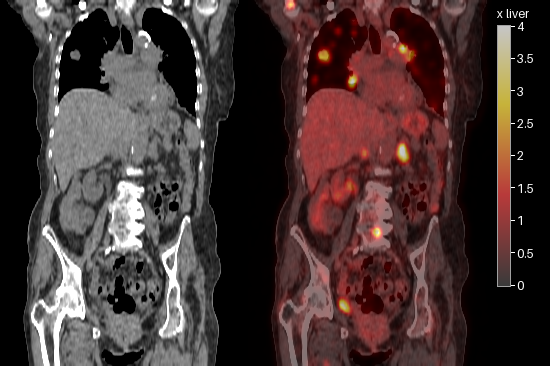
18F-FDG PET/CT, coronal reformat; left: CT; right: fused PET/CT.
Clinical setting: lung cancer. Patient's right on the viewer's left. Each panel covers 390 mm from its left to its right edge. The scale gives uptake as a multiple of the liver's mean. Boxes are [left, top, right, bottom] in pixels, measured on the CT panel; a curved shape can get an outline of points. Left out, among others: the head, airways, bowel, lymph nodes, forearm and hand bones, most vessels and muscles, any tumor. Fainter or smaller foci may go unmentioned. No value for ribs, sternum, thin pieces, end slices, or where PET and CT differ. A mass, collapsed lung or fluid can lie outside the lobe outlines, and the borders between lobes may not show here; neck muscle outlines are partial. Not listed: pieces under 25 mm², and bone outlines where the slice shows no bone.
The plane lies in the middle of the trunk.
Left adrenal gland: [153, 138, 156, 143]. Urinary bladder at [92, 303, 96, 309]. Right kidney [83, 169, 102, 202] and [103, 163, 110, 168]: mean uptake 1.3 times the liver's. The liver is at [53, 91, 134, 190], mean uptake on this slice 1.0 times the whole liver's mean. Right lower lobe at outline 59,84 99,84 99,87 100,88 106,88 107,87 107,84 107,87 106,88 106,90 97,90 97,88 96,87 71,87 70,88 70,90 66,90 65,91 65,93 63,93 62,94 62,96 61,96 60,97 60,99 58,99 58,94 59,93. Right middle lobe, [60, 66, 104, 83], mean uptake 0.4 times the liver's. The left upper lobe is at [143, 9, 196, 115], mean uptake 0.5 times the liver's. The right upper lobe is at [60, 9, 118, 68], mean uptake 0.4 times the liver's away from the focus. Pancreas at [163, 135, 172, 149]. Spleen [184, 119, 199, 149]: mean uptake 0.7 times the liver's. Stomach [149, 109, 180, 134]: mean uptake 1.1 times the liver's. The myocardium is at [143, 84, 169, 108]. The left atrium is at [117, 69, 154, 99], mean uptake 0.9 times the liver's. Right atrium [112, 84, 129, 99]: mean uptake 0.8 times the liver's. Left ventricle: [145, 88, 159, 102]. Aorta [131, 125, 147, 162] and [135, 38, 146, 46]: mean uptake 0.7 times the liver's. The right iliac artery is at [95, 250, 109, 268]. The right iliac vein is at [102, 231, 110, 249] and [86, 260, 94, 271]. The inferior vena cava is at [111, 141, 127, 159], mean uptake 0.9 times the liver's. The pulmonary artery is at [108, 56, 133, 68] and [141, 50, 154, 62], mean uptake 0.8 times the liver's. Left gluteus maximus: [196, 269, 205, 302]. Left gluteus medius [180, 225, 195, 281]: mean uptake 0.3 times the liver's. Right gluteus medius, [32, 238, 52, 302], mean uptake 0.3 times the liver's. Right gluteus minimus at outline 54,257 58,257 61,263 61,281 55,293 49,299 42,299 51,290 54,281 56,268. The left psoas is at [144, 206, 158, 240], mean uptake 0.3 times the liver's. Left iliacus: [163, 235, 176, 249]. Right iliopsoas, outline 103,203 106,203 105,221 98,246 93,256 90,256 84,265 78,268 65,256 62,247 65,247 68,253 74,253 75,257 83,256 86,238 89,237 91,228, mean uptake 0.4 times the liver's. The left ilium, acetabulum and ischium are at outline 185,216 189,216 190,221 184,225 179,246 176,250 175,272 176,281 179,285 179,306 181,307 184,327 181,328 181,331 177,331 176,334 172,334 171,337 160,337 158,328 162,327 167,318 166,297 170,284 168,272 163,265 163,253 166,250 170,250 177,243, mean uptake 0.5 times the liver's. The right ilium and acetabulum are at outline 45,225 49,225 51,228 52,234 58,246 63,250 64,256 79,269 80,290 85,310 83,318 80,315 76,315 76,303 73,296 70,296 69,293 64,293 63,296 60,296 57,293 62,284 62,263 51,241 42,234 42,228, mean uptake 0.5 times the liver's. Right inferior pubic (ischiopubic) ramus and ischium at [93, 328, 99, 337]. The left clavicle is at [164, 0, 170, 5]. The right clavicle is at [80, 3, 85, 8]. Right femur [32, 291, 77, 365]: mean uptake 0.3 times the liver's. Left humerus [196, 0, 216, 15]: mean uptake 0.3 times the liver's. Right humerus at [36, 0, 50, 18]. Vertebrae (parts of six levels), [117, 0, 133, 5] and [121, 6, 131, 12] and [127, 185, 142, 190] and [116, 188, 137, 209] and [111, 206, 135, 227] and [114, 228, 133, 243], mean uptake 0.7 times the liver's outside the focus. Right ribs at [79, 13, 87, 21] and [66, 31, 69, 37] and [59, 47, 62, 52] and [56, 56, 60, 62] and [56, 69, 58, 77] and [54, 88, 57, 96] and [55, 106, 57, 115] and [50, 128, 52, 137] and [49, 150, 51, 155] and [53, 178, 56, 180]. The left ribs are at [163, 9, 171, 15] and [182, 22, 187, 30] and [191, 41, 195, 46] and [195, 53, 198, 58] and [196, 69, 199, 77] and [197, 84, 201, 93] and [195, 100, 198, 108] and [197, 119, 199, 127] and [201, 141, 203, 146] and [199, 163, 201, 168].
Increased uptake in or close to the right kidney lies at [101, 185, 103, 187]; peak uptake 2.0 times the liver's mean.
Focal uptake in the chest, right of the midline, next to the right middle lobe and the right lower lobe, at [99, 72, 110, 87]: peak over 4 x liver, where the scale ends. There is a focus of increased uptake in the chest, left of the midline, next to the left upper lobe and the pulmonary artery (peak over 4 x liver, where the scale ends), at [149, 44, 166, 62]. Focal uptake at the edge of the spine, at [125, 228, 132, 237]: peak uptake 3.8 times the liver's mean. Focal uptake at the edge of the right humerus, at [40, 0, 45, 5]: peak uptake 2.7 times the liver's mean. There is a focus of increased uptake in the right lung field, in or next to the right upper lobe (peak uptake 2.7 times the liver's mean), at [70, 50, 82, 62]. There is a focus of increased uptake in the right upper lobe (peak uptake 1.4 times the liver's mean), at [89, 28, 90, 33]. At the edge of a vertebra, degenerative change or muscle can take up FDG; infection, inflammation or a tumor can look the same.
Further areas of uptake in the abdomen or pelvis: [149, 144, 160, 162]; peak over 4 x liver, where the scale ends.